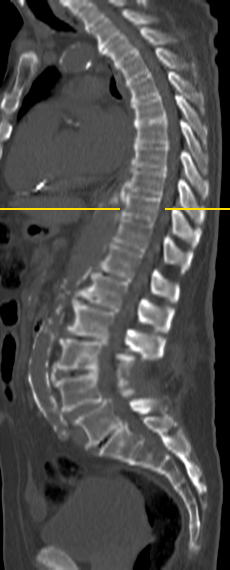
Sagittal CT along the spine; the yellow line, broken over the vertebra, marks the level of the next picture.
The line crosses the T10 vertebral body.
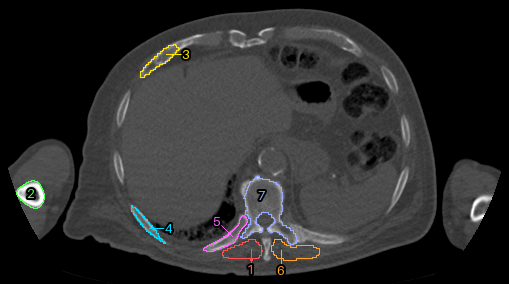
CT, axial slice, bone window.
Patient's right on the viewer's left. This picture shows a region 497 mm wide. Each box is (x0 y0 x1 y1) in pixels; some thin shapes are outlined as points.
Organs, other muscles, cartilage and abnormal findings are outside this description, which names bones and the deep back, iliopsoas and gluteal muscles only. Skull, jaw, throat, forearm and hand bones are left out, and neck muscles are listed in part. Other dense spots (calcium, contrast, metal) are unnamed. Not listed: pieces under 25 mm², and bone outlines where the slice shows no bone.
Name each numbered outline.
1: right deep back muscles
2: right humerus
3: right rib
4: right rib
5: right rib
6: left deep back muscles
7: T10 vertebra
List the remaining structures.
Part of T9: (262 238 270 260)
Sternum: (242 34 265 47)
Left humerus: (470 194 491 222)
Right ribs: (117 91 129 126) and (114 153 122 184)
Left ribs: (340 35 363 55) and (382 67 398 92) and (400 116 409 146) and (387 168 407 212) and outline 284,215 310,232 336,236 344,240 336,243 301,240 287,224